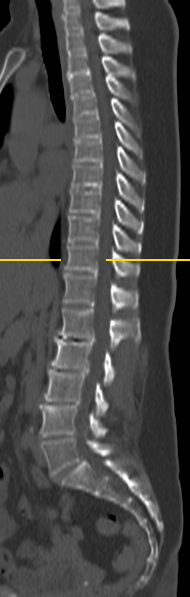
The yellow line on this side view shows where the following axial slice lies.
The line crosses the T11 vertebral body.
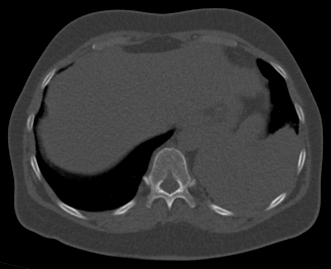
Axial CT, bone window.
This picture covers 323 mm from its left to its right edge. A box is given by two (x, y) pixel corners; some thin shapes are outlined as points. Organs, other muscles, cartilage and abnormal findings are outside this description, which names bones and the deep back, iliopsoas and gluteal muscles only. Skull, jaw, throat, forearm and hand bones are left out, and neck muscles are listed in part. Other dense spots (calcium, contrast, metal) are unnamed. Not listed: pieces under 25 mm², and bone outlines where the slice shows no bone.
| Structure | Location |
|---|---|
| T11 vertebra | (146, 149)-(194, 206) |
| left 7th rib | (272, 64)-(287, 78) |
| left 8th rib | (295, 104)-(304, 123) |
| left 9th rib | (297, 150)-(305, 174) |
| left 10th rib | (266, 193)-(285, 209) |
| left 11th rib | (209, 204)-(231, 214) |
| right 7th rib | (41, 70)-(54, 88) |
| right 8th rib | (28, 115)-(33, 131) |
| right 9th rib | (31, 156)-(40, 180) |
| right 10th rib | (58, 202)-(87, 218) |
| right 11th rib | (113, 199)-(135, 214) |
| left deep back muscles | (174, 202)-(227, 229) |
| right deep back muscles | (112, 202)-(165, 229) |